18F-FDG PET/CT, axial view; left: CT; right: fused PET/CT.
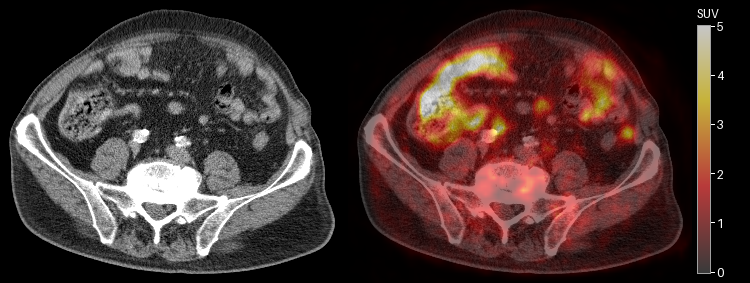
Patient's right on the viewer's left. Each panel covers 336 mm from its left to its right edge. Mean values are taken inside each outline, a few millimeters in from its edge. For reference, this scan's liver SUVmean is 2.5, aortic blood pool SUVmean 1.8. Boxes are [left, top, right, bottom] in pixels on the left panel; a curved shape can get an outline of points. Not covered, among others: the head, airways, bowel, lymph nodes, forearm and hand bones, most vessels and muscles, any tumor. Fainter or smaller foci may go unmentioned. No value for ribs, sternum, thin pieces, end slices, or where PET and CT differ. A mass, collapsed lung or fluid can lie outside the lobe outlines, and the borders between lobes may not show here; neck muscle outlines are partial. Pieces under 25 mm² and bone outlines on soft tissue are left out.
The slice passes through the pelvis.
[{"structure": "left iliac artery", "location": "[175, 136, 190, 147]"}, {"structure": "right iliac artery", "location": "[132, 129, 147, 142]"}, {"structure": "left iliac vein", "location": "[168, 146, 191, 162]", "uptake": "SUVmean 1.3, below the liver"}, {"structure": "right iliac vein", "location": "[129, 142, 139, 153]"}, {"structure": "left deep back muscles", "location": "[163, 229, 191, 259]", "uptake": "SUVmean 0.5"}, {"structure": "right deep back muscles", "location": "[118, 223, 151, 255]", "uptake": "SUVmean 0.8"}, {"structure": "left gluteus maximus", "location": "[226, 243, 240, 250]"}, {"structure": "right gluteus maximus", "location": "[77, 228, 91, 236]"}, {"structure": "left gluteus medius", "location": "outline 305,177 310,177 307,192 284,215 242,235 224,235 224,229 241,209 279,193", "uptake": "SUVmean 0.9"}, {"structure": "right gluteus medius", "location": "outline 24,152 33,154 76,189 90,214 88,221 81,221 49,196 24,161", "uptake": "SUVmean 0.7"}, {"structure": "left iliopsoas", "location": "[204, 152, 290, 196]", "uptake": "SUVmean 0.9"}, {"structure": "right iliopsoas", "location": "[63, 139, 127, 179]", "uptake": "SUVmean 0.8"}, {"structure": "left ilium", "location": "outline 300,139 310,146 307,173 297,181 235,208 219,229 207,255 200,256 197,252 198,229 220,207 223,197 239,199 270,186 285,170 295,142", "uptake": "SUVmean 0.9"}, {"structure": "right ilium", "location": "outline 32,112 39,120 43,141 53,155 72,174 96,185 100,199 116,222 116,232 110,244 101,241 80,189 18,141 17,126", "uptake": "SUVmean 0.9"}, {"structure": "sacrum", "location": "[97, 180, 222, 238]", "uptake": "SUVmean 1.2"}, {"structure": "vertebra", "location": "[129, 162, 194, 187]", "uptake": "SUVmean 1.5"}]
There is also increased uptake at [73, 53, 150, 117], [120, 116, 132, 126] and [148, 125, 155, 132] (brightest of these: peak above SUV 5, the top of the scale), outside the named organs.